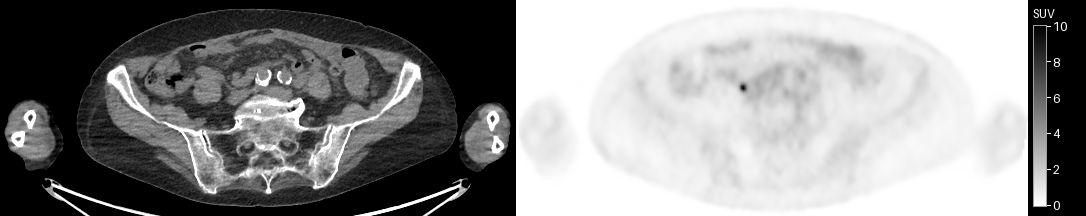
18F-FDG PET/CT, axial slice; CT on the left, PET in inverted gray scale on the right.
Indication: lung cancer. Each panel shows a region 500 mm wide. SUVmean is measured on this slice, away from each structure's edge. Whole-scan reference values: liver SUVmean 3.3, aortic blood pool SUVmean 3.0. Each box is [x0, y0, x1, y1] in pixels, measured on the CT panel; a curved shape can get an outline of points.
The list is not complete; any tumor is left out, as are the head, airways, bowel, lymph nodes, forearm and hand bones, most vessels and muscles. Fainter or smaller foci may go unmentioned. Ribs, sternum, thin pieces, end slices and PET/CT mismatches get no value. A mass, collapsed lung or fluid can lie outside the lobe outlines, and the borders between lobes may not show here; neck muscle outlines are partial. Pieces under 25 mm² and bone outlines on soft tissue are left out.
The slice passes through the pelvis.
The left common iliac artery is at [277, 70, 292, 84]. Right common iliac artery: [255, 68, 270, 84]. Left iliac vein: [264, 86, 292, 100]. The right iliac vein is at [228, 89, 249, 103]. The left deep back muscles are at [276, 177, 299, 189]. Right deep back muscles at [233, 179, 261, 191]. Left gluteus maximus at [341, 154, 364, 172]. Right gluteus maximus: outline 157,153 168,156 182,165 190,173 192,180 185,179 158,160 155,156. The left gluteus medius is at outline 415,88 419,100 413,117 355,157 345,160 343,155 354,132 383,117, SUVmean 0.8. Right gluteus medius, outline 109,96 114,96 128,109 179,138 187,148 189,162 184,163 164,149 120,128 108,111, SUVmean 0.9. Left iliacus outline 394,80 397,83 393,95 375,112 344,122 334,119 348,105 367,106 374,102 388,91: SUVmean 0.8. Left psoas, [305, 73, 330, 98], SUVmean 1.0. Right iliacus outline 139,93 152,104 183,111 198,120 199,125 186,126 154,114 140,102: SUVmean 0.8. Right psoas, [193, 78, 221, 104], SUVmean 1.0. Left ilium, outline 405,62 418,68 419,79 404,98 377,118 360,123 350,131 332,178 324,186 314,188 312,161 328,143 331,129 365,119 384,107 397,91, SUVmean 1.4. The right ilium is at outline 120,65 125,69 133,95 147,111 178,126 202,132 205,147 217,165 214,193 205,191 199,184 183,135 133,108 108,82 109,73, SUVmean 1.2. Sacrum, [204, 112, 329, 192], SUVmean 1.1. Vertebra at [246, 96, 284, 105].
There is increased uptake outside the named organs at [224, 84, 230, 91] (peak above SUV 10, the top of the scale).